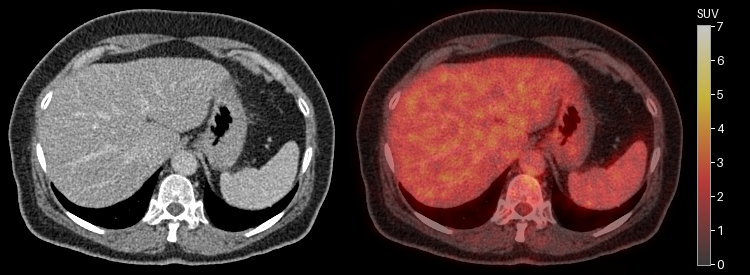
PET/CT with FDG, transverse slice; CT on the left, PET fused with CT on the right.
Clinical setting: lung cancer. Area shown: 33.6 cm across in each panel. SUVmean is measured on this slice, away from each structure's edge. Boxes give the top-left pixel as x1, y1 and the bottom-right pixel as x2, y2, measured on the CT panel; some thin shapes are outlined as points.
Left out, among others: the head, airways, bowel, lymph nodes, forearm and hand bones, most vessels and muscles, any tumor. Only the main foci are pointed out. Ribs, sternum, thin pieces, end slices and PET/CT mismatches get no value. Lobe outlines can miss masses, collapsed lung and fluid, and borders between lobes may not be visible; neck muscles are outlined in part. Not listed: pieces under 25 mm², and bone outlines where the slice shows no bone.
Level of the lung bases and upper abdomen.
The liver is at x1=42 y1=58 x2=229 y2=206, SUVmean 2.6. Left lower lobe outline 207,185 220,201 247,212 269,209 296,188 281,211 261,223 233,231 220,228 211,220 205,206: SUVmean 0.7. Right lower lobe, outline 157,170 146,209 135,223 122,228 96,225 73,214 54,191 76,206 104,209 135,195, SUVmean 0.8. Spleen x1=220 y1=141 x2=298 y2=209: SUVmean 2.2. Stomach, x1=196 y1=81 x2=247 y2=169, SUVmean 1.8. Aorta, x1=171 y1=150 x2=198 y2=174, SUVmean 2.3. Inferior vena cava at x1=143 y1=145 x2=156 y2=158. Left deep back muscles x1=177 y1=226 x2=229 y2=251: SUVmean 0.9. Right deep back muscles x1=117 y1=224 x2=167 y2=249: SUVmean 1.0. The vertebrae (parts of two levels) are at x1=148 y1=175 x2=197 y2=228 and x1=168 y1=223 x2=177 y2=240, SUVmean 2.4. Right ribs at x1=40 y1=93 x2=50 y2=109 and x1=37 y1=145 x2=45 y2=171 and x1=143 y1=201 x2=156 y2=220 and x1=68 y1=213 x2=104 y2=232. The left ribs are at x1=299 y1=99 x2=309 y2=115 and x1=302 y1=149 x2=310 y2=172 and x1=195 y1=202 x2=206 y2=222 and x1=245 y1=213 x2=281 y2=235.